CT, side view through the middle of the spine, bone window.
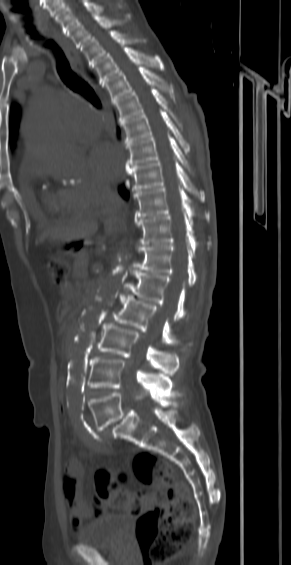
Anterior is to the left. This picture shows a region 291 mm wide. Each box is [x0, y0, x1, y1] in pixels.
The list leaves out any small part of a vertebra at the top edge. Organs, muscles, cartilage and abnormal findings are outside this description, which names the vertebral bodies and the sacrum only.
Vertebral levels from the top down:
- C7: [45, 0, 62, 12] (cut by the top edge)
- T1: [58, 10, 74, 26]
- T2: [69, 25, 88, 43]
- T3: [83, 41, 102, 62]
- T4: [95, 58, 116, 77]
- T5: [105, 75, 129, 98]
- T6: [116, 96, 142, 117]
- T7: [123, 118, 150, 140]
- T8: [129, 141, 156, 162]
- T9: [133, 163, 162, 187]
- T10: [137, 189, 167, 215]
- T11: [143, 217, 171, 242]
- T12: [143, 247, 172, 272]
- L1: [135, 273, 168, 300]
- L2: [118, 297, 153, 328]
- L3: [99, 323, 137, 355]
- L4: [88, 360, 123, 387]
- L5: [89, 394, 122, 427]
- Sacrum and coccyx: [112, 408, 221, 556]